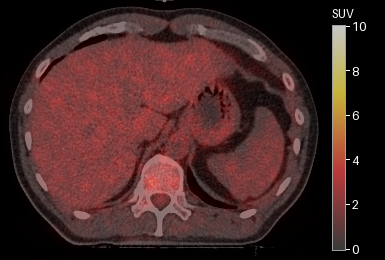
FDG PET/CT, axial slice; fused image.
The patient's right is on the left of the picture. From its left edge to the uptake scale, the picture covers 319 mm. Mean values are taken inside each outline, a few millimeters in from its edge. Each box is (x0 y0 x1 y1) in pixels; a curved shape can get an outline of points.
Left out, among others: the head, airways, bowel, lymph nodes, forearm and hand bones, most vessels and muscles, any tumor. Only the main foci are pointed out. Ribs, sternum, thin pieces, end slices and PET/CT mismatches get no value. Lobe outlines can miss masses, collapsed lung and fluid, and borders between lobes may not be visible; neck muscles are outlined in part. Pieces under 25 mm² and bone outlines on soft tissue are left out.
Lower chest and upper abdomen.
Right adrenal gland at (137 147 141 157). The liver is at (31 38 232 208), SUVmean about 2.0. Left lower lobe at (188 170 222 206). The right middle lobe is at (82 35 102 45). Spleen, (208 107 284 199), SUVmean about 1.6. The stomach is at (180 76 241 145), SUVmean about 1.5. Aorta, (165 135 189 159), SUVmean about 1.6. Inferior vena cava at (140 130 149 140). The left deep back muscles are at (165 213 249 237), SUVmean about 0.9. The right deep back muscles are at (80 210 155 232), SUVmean about 0.8. The vertebra is at (132 155 190 236), SUVmean about 2.5. Right ribs: (82 30 93 38) and (37 59 48 75) and (25 100 32 111) and (25 132 30 148) and (36 173 45 189) and (74 212 88 217). Left ribs: (251 41 264 58) and (282 73 293 89) and (296 109 302 123) and (294 138 299 152) and (277 178 290 194) and (240 209 255 217).